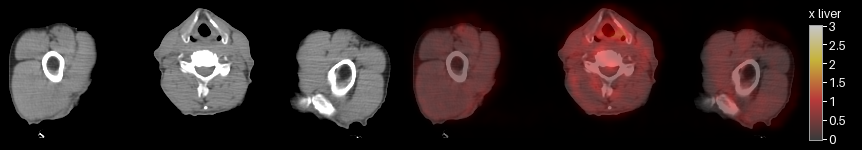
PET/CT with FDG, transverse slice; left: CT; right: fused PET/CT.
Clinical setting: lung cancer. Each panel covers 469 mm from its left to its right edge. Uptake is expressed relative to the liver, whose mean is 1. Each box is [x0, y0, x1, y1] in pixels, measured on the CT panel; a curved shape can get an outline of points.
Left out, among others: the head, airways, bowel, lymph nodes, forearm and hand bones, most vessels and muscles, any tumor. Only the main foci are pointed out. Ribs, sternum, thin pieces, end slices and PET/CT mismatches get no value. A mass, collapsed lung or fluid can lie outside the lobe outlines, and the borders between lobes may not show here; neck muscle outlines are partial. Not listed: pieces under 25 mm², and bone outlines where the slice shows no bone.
Middle of the neck.
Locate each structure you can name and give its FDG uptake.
The left clavicle is at [304, 98, 310, 103]. The left humerus is at [328, 59, 355, 96], mean uptake 0.3 times the liver's. Right humerus [42, 51, 63, 82]: mean uptake 0.3 times the liver's. Left scapula at [311, 95, 333, 113]. Cervical vertebrae (parts of two levels) at [198, 51, 210, 58] and [180, 53, 229, 81] and [198, 84, 207, 95].